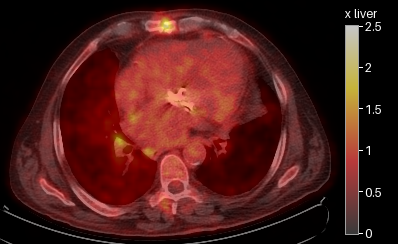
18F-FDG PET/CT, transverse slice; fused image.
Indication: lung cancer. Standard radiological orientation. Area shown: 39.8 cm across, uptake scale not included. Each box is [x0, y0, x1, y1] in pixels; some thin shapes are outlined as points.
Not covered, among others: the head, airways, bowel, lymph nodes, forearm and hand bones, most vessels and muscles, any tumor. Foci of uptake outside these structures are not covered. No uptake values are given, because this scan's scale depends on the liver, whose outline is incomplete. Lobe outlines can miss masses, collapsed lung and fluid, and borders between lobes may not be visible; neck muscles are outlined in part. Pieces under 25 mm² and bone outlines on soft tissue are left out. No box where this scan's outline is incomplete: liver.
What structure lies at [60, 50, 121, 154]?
Middle lobe of the right lung.
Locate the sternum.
At [144, 21, 175, 33].
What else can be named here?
Left ribs: [232, 33, 252, 49] and [274, 76, 286, 104] and outline 284,134 285,140 282,156 273,174 266,181 269,177 270,168 281,137
Right paraspinal muscles: [145, 201, 170, 221]
Left ventricle: [166, 49, 233, 114]
Right ventricle: [134, 39, 204, 78]
Right atrium: [114, 67, 148, 110]
Left scapula: [278, 166, 298, 186]
Left paraspinal muscles: [179, 200, 210, 216]
Heart muscle: outline 213,40 228,42 236,48 244,69 238,102 230,115 221,121 206,120 202,115 219,109 230,93 234,65 225,50 205,50 196,60 191,75 185,82 167,78 193,50
Right ribs: [63, 54, 84, 83] and [54, 122, 63, 162] and outline 72,188 76,190 79,188 98,203 109,208 122,209 123,212 114,216 101,214 85,204
Vertebrae (parts of two levels): [149, 155, 200, 205] and [172, 202, 176, 213]
Aorta: [183, 141, 205, 165] and [150, 85, 157, 93]
Upper lobe of the right lung: [66, 151, 82, 163]
Lower lobe of the right lung: [71, 146, 155, 204]
Left atrium: [134, 104, 195, 145]
Lower lobe of the left lung: [196, 132, 277, 194]
Right scapula: outline 41,180 44,180 49,186 60,192 73,204 66,204 56,195 47,193 41,186
Upper lobe of the left lung: [233, 84, 280, 138]